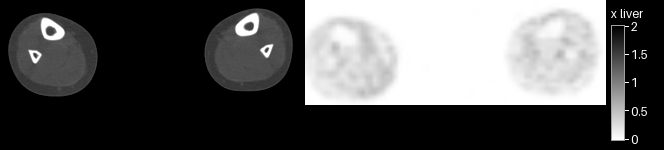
18F-FDG PET/CT, axial view (bone window); left: CT; right: PET, darker meaning more uptake.
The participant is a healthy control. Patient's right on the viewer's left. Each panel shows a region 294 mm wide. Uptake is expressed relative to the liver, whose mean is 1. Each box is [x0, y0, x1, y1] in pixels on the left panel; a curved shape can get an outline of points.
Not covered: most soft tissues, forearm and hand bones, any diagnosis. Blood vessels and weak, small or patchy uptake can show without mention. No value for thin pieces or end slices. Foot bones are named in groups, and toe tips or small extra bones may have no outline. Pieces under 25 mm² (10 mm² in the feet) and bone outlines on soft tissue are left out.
Lower legs.
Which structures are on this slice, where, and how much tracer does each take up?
| Structure | Location | Uptake |
|---|---|---|
| left fibula | [260, 43, 273, 57] | - |
| right fibula | [28, 49, 41, 63] | - |
| left tibia | [234, 12, 259, 37] | mean uptake 0.1 times the liver's |
| right tibia | [40, 17, 64, 41] | mean uptake 0.3 times the liver's |